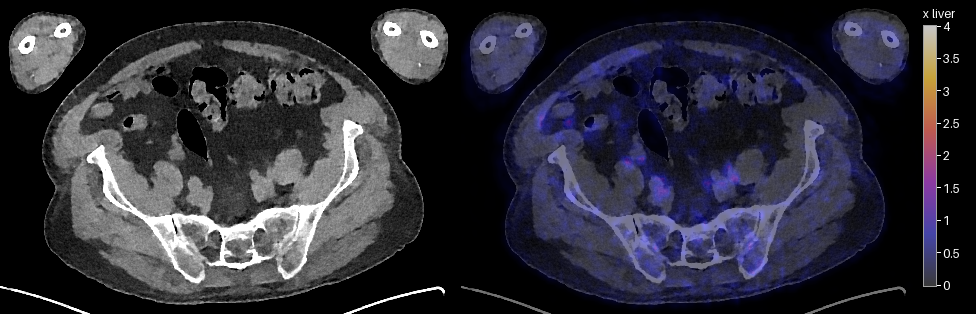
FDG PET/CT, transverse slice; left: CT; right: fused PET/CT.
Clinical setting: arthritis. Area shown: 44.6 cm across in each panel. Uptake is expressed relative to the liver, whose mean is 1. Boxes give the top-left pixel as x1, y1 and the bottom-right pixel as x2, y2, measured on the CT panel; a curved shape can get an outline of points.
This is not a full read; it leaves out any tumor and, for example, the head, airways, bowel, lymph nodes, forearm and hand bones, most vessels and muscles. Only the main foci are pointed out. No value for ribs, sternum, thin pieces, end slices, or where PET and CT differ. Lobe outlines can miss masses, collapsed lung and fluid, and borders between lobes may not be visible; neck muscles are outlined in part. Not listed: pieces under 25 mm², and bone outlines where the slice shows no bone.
Pelvic level.
Structures:
- Left iliac artery: x1=267 y1=168 x2=272 y2=177
- Right iliac artery: x1=189 y1=176 x2=200 y2=189
- Left iliac vein: x1=253 y1=178 x2=274 y2=197; mean uptake 0.6 times the liver's
- Right iliac vein: x1=187 y1=188 x2=204 y2=203
- Left deep back muscles: x1=247 y1=264 x2=275 y2=283; mean uptake 0.3 times the liver's
- Right deep back muscles: x1=207 y1=267 x2=235 y2=286; mean uptake 0.3 times the liver's
- Left gluteus maximus: outline 370,225 375,234 365,248 317,277 304,275 315,256; mean uptake 0.2 times the liver's
- Right gluteus maximus: x1=102 y1=250 x2=183 y2=291; mean uptake 0.2 times the liver's
- Left gluteus medius: outline 370,145 377,145 385,156 388,204 315,248 313,239 324,216 352,195 366,178; mean uptake 0.2 times the liver's
- Right gluteus medius: x1=72 y1=188 x2=164 y2=257; mean uptake 0.2 times the liver's
- Left gluteus minimus: x1=352 y1=172 x2=363 y2=186
- Right gluteus minimus: outline 88,168 97,173 101,192 107,200 132,218 105,211 96,203 87,180; mean uptake 0.4 times the liver's
- Left iliopsoas: x1=272 y1=121 x2=346 y2=200; mean uptake 0.1 times the liver's
- Right iliopsoas: x1=110 y1=155 x2=183 y2=214; mean uptake 0.2 times the liver's
- Left ilium: outline 344,119 355,122 363,130 354,139 357,175 321,212 305,263 292,277 284,278 278,271 278,258 298,228 299,205 320,201 341,177 347,154 342,129; mean uptake 0.4 times the liver's
- Right ilium: outline 99,145 103,145 104,157 117,186 136,207 149,215 172,215 175,234 194,256 198,271 203,272 198,283 185,278 173,266 172,258 148,224 108,200 102,189 101,170 97,164 87,161 87,156; mean uptake 0.4 times the liver's
- Sacrum: x1=173 y1=205 x2=297 y2=269; mean uptake 0.4 times the liver's